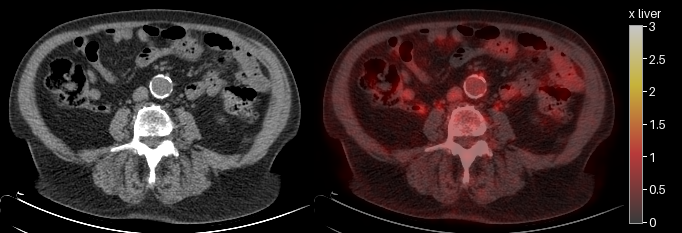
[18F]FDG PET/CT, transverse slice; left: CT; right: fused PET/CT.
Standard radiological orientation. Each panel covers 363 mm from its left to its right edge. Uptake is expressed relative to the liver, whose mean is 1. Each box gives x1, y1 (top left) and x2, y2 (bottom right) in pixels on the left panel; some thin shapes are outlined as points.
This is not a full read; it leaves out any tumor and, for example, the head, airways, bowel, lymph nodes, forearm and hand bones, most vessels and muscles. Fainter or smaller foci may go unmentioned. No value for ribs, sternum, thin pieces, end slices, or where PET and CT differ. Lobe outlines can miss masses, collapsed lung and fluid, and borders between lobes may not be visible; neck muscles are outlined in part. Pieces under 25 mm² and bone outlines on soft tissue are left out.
The slice passes through the abdomen.
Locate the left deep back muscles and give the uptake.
At x1=158 y1=154 x2=208 y2=201; mean uptake 0.3 times the liver's.
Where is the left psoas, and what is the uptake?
At x1=176 y1=110 x2=197 y2=141; mean uptake 0.3 times the liver's.
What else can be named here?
Inferior vena cava: x1=133 y1=86 x2=147 y2=101
Aorta: x1=149 y1=75 x2=171 y2=97; mean uptake 0.7 times the liver's
Right deep back muscles: x1=94 y1=155 x2=145 y2=199; mean uptake 0.3 times the liver's
Right psoas: x1=111 y1=109 x2=128 y2=139; mean uptake 0.3 times the liver's
Vertebrae (parts of two levels): outline 150,107 162,110 171,126 167,134 139,135 137,138 140,144 151,150 164,145 169,152 163,154 154,166 152,182 149,181 151,169 147,158 143,153 138,153 136,147 111,150 133,140 139,111 and x1=166 y1=141 x2=177 y2=155; mean uptake 0.7 times the liver's